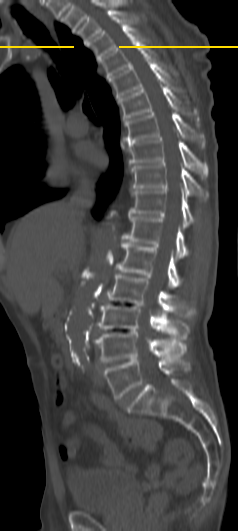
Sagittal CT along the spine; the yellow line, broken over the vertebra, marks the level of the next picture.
The slice is at T4.
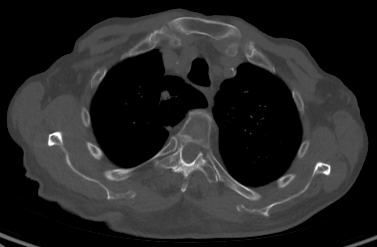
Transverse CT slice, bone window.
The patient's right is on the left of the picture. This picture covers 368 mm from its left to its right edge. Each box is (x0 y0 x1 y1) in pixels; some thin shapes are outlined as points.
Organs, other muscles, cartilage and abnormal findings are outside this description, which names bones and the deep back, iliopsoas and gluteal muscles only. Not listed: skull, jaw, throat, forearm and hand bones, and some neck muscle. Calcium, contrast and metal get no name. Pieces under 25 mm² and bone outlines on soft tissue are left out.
[{"structure": "T4 vertebra", "location": "(177 113 211 146) and (181 181 187 191)"}, {"structure": "part of T5", "location": "outline 180,145 181,157 187,164 201,153 217,180 209,181 197,168 186,175 171,168 159,173 156,170 159,162 172,155"}, {"structure": "sternum", "location": "(172 17 236 39)"}, {"structure": "left clavicle", "location": "(226 41 239 55)"}, {"structure": "right clavicle", "location": "(168 33 181 45)"}, {"structure": "left scapula", "location": "outline 318,161 329,164 329,174 315,174 302,192 274,205 268,214 238,209 241,204 247,208 261,208 298,193 310,179"}, {"structure": "right scapula", "location": "outline 57,131 62,133 63,145 70,162 79,172 99,181 114,193 132,190 134,194 109,198 97,182 74,171 67,163 63,150 47,143 48,136"}, {"structure": "left deep back muscles", "location": "(190 173 214 196)"}, {"structure": "right deep back muscles", "location": "(149 171 180 194)"}, {"structure": "right ribs", "location": "outline 151,34 154,34 155,41 155,45 151,49 121,59 124,54 and (90 70 105 88) and (82 109 89 127) and (153 138 175 162) and (88 143 102 159) and (105 168 136 180)"}, {"structure": "left ribs", "location": "(247 46 274 72) and (292 92 303 113) and (297 142 307 157) and outline 210,153 233,179 260,198 248,199 221,180 209,161 and (277 175 293 187)"}]